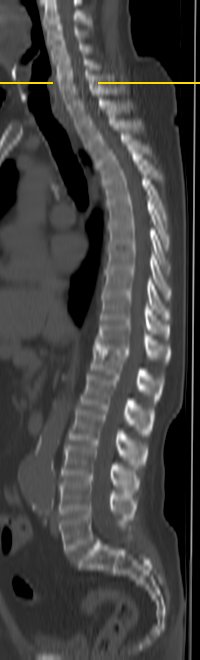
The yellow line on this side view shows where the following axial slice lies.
The slice is at C6.
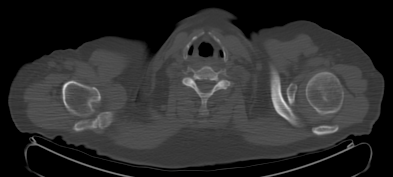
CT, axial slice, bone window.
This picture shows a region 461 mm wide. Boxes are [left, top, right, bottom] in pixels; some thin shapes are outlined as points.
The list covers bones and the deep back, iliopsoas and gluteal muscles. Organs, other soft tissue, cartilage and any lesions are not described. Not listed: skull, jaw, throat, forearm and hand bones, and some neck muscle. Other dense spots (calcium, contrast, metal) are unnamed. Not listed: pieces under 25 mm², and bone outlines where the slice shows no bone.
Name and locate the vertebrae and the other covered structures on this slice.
[{"structure": "C6 vertebra", "location": "outline 205,66 215,72 225,70 227,79 222,73 217,75 216,80 193,79 201,92 208,93 216,85 227,87 214,91 207,98 207,113 203,114 200,96 192,87 183,83 186,78 192,79 194,73 183,72 188,67 196,71"}, {"structure": "part of C7", "location": "[217, 80, 232, 85]"}, {"structure": "left clavicle", "location": "outline 274,74 283,99 300,118 298,125 288,121 275,108 272,98"}, {"structure": "right clavicle", "location": "[97, 112, 110, 127]"}, {"structure": "left humerus", "location": "[305, 72, 343, 115]"}, {"structure": "right humerus", "location": "[61, 80, 100, 116]"}, {"structure": "left scapula", "location": "[312, 124, 337, 134] and [287, 85, 296, 106]"}, {"structure": "right scapula", "location": "[74, 116, 97, 130]"}, {"structure": "left deep back muscles (part)", "location": "[211, 101, 229, 120]"}, {"structure": "right deep back muscles (part)", "location": "[176, 93, 194, 116]"}]